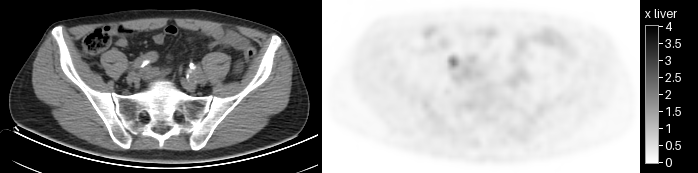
18F-FDG PET/CT, transverse slice; left: CT; right: PET, darker meaning more uptake.
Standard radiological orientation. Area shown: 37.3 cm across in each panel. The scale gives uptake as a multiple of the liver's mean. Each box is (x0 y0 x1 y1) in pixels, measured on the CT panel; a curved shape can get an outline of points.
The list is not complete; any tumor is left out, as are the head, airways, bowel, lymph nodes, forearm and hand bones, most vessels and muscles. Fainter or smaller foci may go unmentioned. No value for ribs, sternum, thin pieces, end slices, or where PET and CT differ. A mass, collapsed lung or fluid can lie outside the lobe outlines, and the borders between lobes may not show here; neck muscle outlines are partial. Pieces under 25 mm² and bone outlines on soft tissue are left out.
The slice passes through the pelvis.
| Structure | Location | Uptake |
|---|---|---|
| left iliac artery | (187 64 204 82) | - |
| right iliac artery | (131 57 151 69) | - |
| left iliac vein | (181 79 196 91) | - |
| right iliac vein | (127 72 137 83) | - |
| left deep back muscles | (166 137 186 150) | mean uptake 0.4 times the liver's |
| right deep back muscles | (134 136 156 149) | mean uptake 0.4 times the liver's |
| left gluteus maximus | (211 122 262 146) | mean uptake 0.2 times the liver's |
| right gluteus maximus | (53 110 110 146) | mean uptake 0.3 times the liver's |
| left gluteus medius | outline 282,60 289,66 289,85 283,105 273,112 246,119 231,128 220,129 220,124 241,103 272,80 | mean uptake 0.3 times the liver's |
| right gluteus medius | outline 41,55 47,58 56,76 95,111 100,123 82,118 63,107 51,105 39,97 33,85 33,68 37,57 | mean uptake 0.3 times the liver's |
| right gluteus minimus | outline 52,43 57,50 59,65 72,85 62,80 54,71 50,48 | - |
| left psoas | (201 53 228 84) | mean uptake 0.2 times the liver's |
| left iliacus | outline 264,49 260,69 248,85 229,95 222,95 217,91 218,87 240,81 | - |
| right iliacus | outline 71,50 94,73 110,83 109,89 101,91 92,88 79,76 70,56 | mean uptake 0.3 times the liver's |
| right psoas | (101 50 127 78) | mean uptake 0.3 times the liver's |
| left ilium | outline 275,35 280,43 274,52 267,77 224,116 202,147 193,149 190,138 209,113 213,98 233,97 250,84 259,72 | mean uptake 0.5 times the liver's |
| right ilium | outline 56,27 61,28 63,42 79,77 92,89 111,94 114,113 130,137 127,148 113,140 105,122 86,94 64,72 60,49 52,34 | mean uptake 0.5 times the liver's |
| sacrum | (113 82 210 146) | mean uptake 0.5 times the liver's |